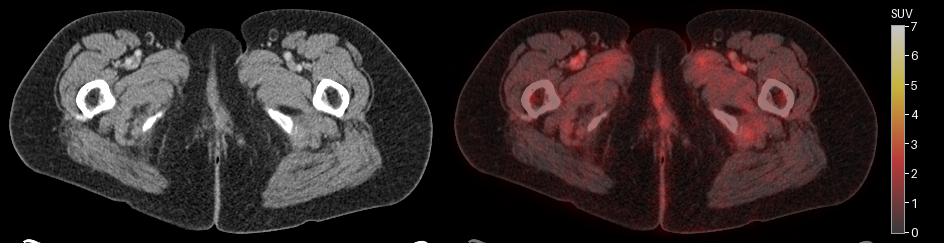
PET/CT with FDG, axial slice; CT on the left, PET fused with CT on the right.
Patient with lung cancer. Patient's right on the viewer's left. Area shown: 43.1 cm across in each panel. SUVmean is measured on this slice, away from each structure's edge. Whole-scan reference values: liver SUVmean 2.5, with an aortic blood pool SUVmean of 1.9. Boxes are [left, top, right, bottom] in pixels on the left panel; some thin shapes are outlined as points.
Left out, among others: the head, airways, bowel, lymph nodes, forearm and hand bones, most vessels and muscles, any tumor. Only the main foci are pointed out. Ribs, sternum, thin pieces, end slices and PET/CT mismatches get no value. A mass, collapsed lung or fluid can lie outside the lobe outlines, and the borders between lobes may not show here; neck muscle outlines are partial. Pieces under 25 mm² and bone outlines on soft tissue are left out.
The slice passes through the pelvis.
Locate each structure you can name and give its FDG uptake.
The left gluteus maximus is at [269, 128, 374, 203], mean SUV 0.6. Right gluteus maximus, [66, 127, 162, 189], mean SUV 0.6. The left ischiopubic ramus and ischium are at [267, 108, 292, 132]. Right ischium: [143, 113, 160, 130]. Left femur, [313, 79, 348, 116], mean SUV 1.0. Right femur [76, 79, 115, 118]: mean SUV 1.1.